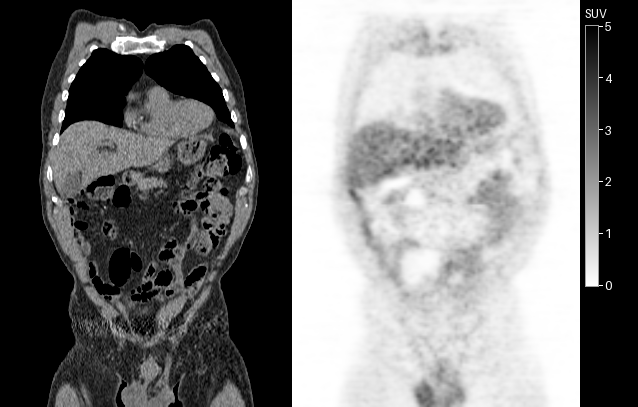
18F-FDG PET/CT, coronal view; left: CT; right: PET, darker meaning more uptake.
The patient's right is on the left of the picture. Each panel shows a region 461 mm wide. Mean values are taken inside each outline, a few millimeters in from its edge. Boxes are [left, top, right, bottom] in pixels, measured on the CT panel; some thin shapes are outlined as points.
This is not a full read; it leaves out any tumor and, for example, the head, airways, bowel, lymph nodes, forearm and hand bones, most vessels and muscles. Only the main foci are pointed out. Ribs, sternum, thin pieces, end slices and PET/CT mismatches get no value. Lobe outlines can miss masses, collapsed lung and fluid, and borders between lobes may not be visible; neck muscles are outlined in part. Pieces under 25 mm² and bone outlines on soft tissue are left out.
The plane lies in the front part of the trunk.
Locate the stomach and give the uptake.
At [178, 137, 205, 164] and [153, 154, 170, 172] and [133, 173, 141, 177]; SUVmean 1.3, below the liver.
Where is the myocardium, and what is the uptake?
At [169, 98, 213, 130]; SUVmean 1.8, below the liver.
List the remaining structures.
Left ribs: [185, 41, 191, 46] and [200, 56, 205, 63] and [211, 73, 217, 82] and [223, 90, 227, 100] and [231, 111, 236, 121] and [240, 135, 245, 147] and [247, 165, 250, 179]
Right ventricle: [140, 90, 194, 138]; SUVmean 1.6, below the liver
Right middle lobe: [61, 96, 123, 130]; SUVmean 0.5, well below the liver
Left upper lobe: [145, 45, 233, 127]; SUVmean 0.3, well below the liver
Right atrium: [123, 107, 133, 125]
Right ribs: [90, 45, 95, 52] and [79, 60, 84, 65] and [68, 75, 74, 82] and [62, 92, 67, 100] and [59, 111, 62, 121] and [52, 133, 57, 143] and [47, 167, 50, 179]
Sternum: [121, 36, 160, 53]
Pancreas: [134, 176, 167, 190]; SUVmean 0.9, below the liver
Left ventricle: [178, 103, 208, 125]; SUVmean 1.9, similar to the liver
Right upper lobe: [68, 49, 142, 98]; SUVmean 0.4, well below the liver
Liver: [52, 122, 172, 192]; SUVmean 2.2
Left lower lobe: [217, 113, 222, 119]
Pulmonary artery: [148, 86, 163, 93]
Gallbladder: [61, 173, 81, 198]; SUVmean 1.7, below the liver